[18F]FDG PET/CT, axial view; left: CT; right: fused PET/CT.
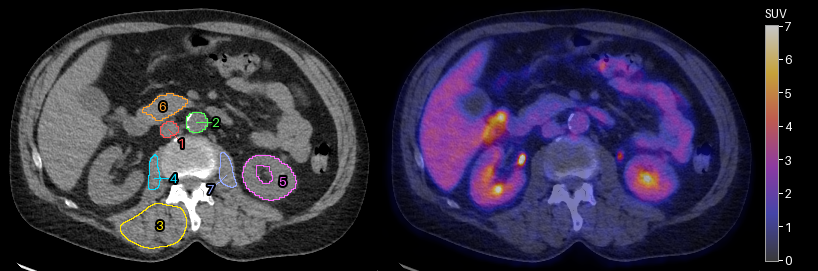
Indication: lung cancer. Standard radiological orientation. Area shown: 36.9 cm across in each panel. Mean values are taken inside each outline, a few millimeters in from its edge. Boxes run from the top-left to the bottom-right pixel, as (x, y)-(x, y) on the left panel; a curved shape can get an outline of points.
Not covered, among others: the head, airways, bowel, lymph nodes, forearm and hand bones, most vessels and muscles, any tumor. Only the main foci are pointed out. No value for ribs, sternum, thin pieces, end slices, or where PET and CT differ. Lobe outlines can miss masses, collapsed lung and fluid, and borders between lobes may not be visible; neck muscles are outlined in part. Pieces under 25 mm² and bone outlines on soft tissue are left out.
The slice passes through the abdomen.
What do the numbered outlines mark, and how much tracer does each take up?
1: inferior vena cava, SUVmean 1.9, below the liver
2: aorta, SUVmean 2.1, below the liver
3: right deep back muscles, SUVmean 0.6
4: right psoas, SUVmean 0.5
5: left kidney, SUVmean 2.9, similar to the liver
6: pancreas, SUVmean 1.6, below the liver
7: left psoas, SUVmean 0.6
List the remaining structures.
Gallbladder: (78, 86)-(108, 115); SUVmean 0.8, well below the liver
Right kidney: (88, 146)-(144, 205); SUVmean 3.4, above the liver
Liver: (37, 41)-(110, 189); SUVmean 2.8
Stomach: (185, 35)-(216, 52)
Left deep back muscles: (200, 198)-(259, 244); SUVmean 0.6
Vertebrae (parts of two levels): (184, 170)-(207, 177) and (201, 184)-(213, 204) and (166, 185)-(177, 203) and outline (179, 189) (190, 200) (193, 192) (201, 190) (203, 200) (198, 200) (193, 206) (199, 218) (196, 229) (191, 227) (190, 215) (185, 204) (181, 200) (174, 201)
Right ribs: (33, 154)-(40, 167) and (65, 201)-(75, 207)
Increased uptake in or close to the left kidney lies at (256, 170)-(275, 187); peak above SUV 7, the top of the scale. On PET there is increased uptake at (102, 166)-(110, 182), (107, 183)-(121, 195) and (136, 154)-(143, 165), in or next to the right kidney (brightest of these: peak above SUV 7, the top of the scale).
There is also increased uptake at (100, 112)-(123, 142) (peak SUV 6.9 in this picture).